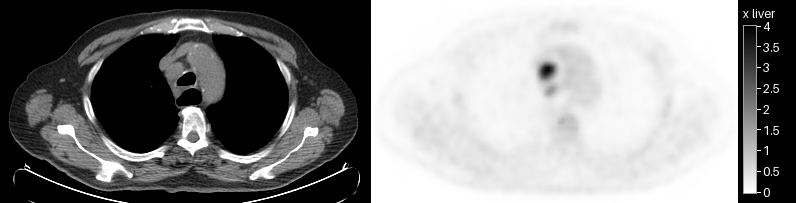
[18F]FDG PET/CT, axial slice; CT on the left, PET in inverted gray scale on the right.
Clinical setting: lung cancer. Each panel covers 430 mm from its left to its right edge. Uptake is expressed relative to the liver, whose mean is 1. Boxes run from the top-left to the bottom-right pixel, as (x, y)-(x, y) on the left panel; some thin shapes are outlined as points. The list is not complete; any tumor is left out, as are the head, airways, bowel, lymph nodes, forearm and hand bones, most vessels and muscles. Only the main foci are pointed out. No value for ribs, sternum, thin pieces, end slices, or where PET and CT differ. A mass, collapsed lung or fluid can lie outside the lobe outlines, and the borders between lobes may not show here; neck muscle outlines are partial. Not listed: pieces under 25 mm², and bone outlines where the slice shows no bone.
Chest.
| Structure | Location | Uptake |
|---|---|---|
| left lower lobe | (213, 129)-(258, 153) | - |
| left upper lobe | (207, 35)-(286, 147) | mean uptake 0.1 times the liver's |
| right upper lobe | (91, 34)-(177, 152) | mean uptake 0.2 times the liver's |
| aorta | (190, 44)-(224, 101) | mean uptake 0.7 times the liver's |
| left deep back muscles | (196, 149)-(220, 167) | mean uptake 0.4 times the liver's |
| right deep back muscles | (163, 148)-(189, 167) | mean uptake 0.3 times the liver's |
| left scapula | outline (307, 127) (317, 128) (317, 133) (307, 136) (297, 149) (274, 166) (271, 170) (271, 177) (262, 175) (255, 178) (250, 177) (255, 171) (281, 160) (297, 147) | - |
| right scapula | outline (64, 124) (72, 126) (75, 137) (86, 150) (103, 159) (120, 163) (131, 175) (117, 169) (108, 180) (98, 178) (100, 164) (80, 148) (72, 136) (58, 131) (58, 126) | mean uptake 0.5 times the liver's |
| sternum | (172, 18)-(209, 32) | - |
| vertebra | (177, 109)-(208, 153) | mean uptake 0.9 times the liver's |
| right ribs | (89, 61)-(100, 81) and (85, 97)-(94, 121) and outline (107, 140) (118, 148) (133, 154) (149, 153) (161, 148) (162, 153) (161, 156) (153, 156) (144, 160) (130, 160) (112, 151) (106, 143) | - |
| left ribs | (278, 61)-(290, 83) and (281, 104)-(294, 135) and (222, 152)-(265, 162) | - |
There is a focus of increased uptake in the chest, right of the midline (peak uptake 3.9 times the liver's mean), at (167, 62)-(185, 80). A focus of increased uptake lies in the chest, near the midline, at (176, 86)-(182, 93); peak uptake 1.6 times the liver's mean.